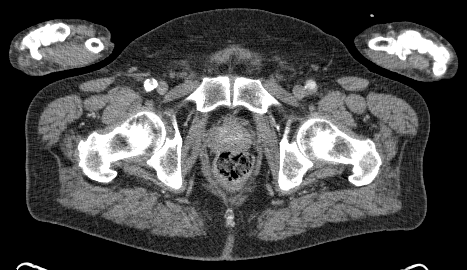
CT, axial slice, soft-tissue window.
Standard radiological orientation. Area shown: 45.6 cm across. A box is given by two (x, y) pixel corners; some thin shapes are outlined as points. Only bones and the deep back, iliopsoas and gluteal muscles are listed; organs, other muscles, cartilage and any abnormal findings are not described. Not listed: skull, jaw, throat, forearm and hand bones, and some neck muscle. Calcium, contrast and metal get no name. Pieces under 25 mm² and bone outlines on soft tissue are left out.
The slice passes through the pelvis.
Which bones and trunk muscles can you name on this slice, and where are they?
[{"structure": "left acetabulum and ischium", "location": "(278, 136)-(313, 190)"}, {"structure": "left pubic bone", "location": "(233, 77)-(274, 113)"}, {"structure": "right acetabulum and ischium", "location": "(147, 120)-(182, 188)"}, {"structure": "right pubic bone", "location": "(190, 77)-(229, 112)"}, {"structure": "coccyx or lowest sacrum", "location": "(227, 214)-(232, 224)"}, {"structure": "left femur", "location": "(296, 117)-(381, 185)"}, {"structure": "right femur", "location": "(78, 111)-(165, 182)"}, {"structure": "left gluteus maximus", "location": "(258, 182)-(396, 239)"}, {"structure": "right gluteus maximus", "location": "(66, 180)-(202, 236)"}, {"structure": "left iliopsoas", "location": "(320, 93)-(357, 132)"}, {"structure": "right iliopsoas", "location": "(104, 88)-(140, 119)"}]